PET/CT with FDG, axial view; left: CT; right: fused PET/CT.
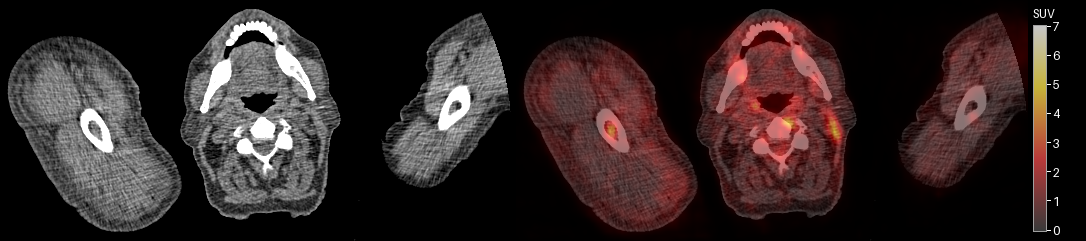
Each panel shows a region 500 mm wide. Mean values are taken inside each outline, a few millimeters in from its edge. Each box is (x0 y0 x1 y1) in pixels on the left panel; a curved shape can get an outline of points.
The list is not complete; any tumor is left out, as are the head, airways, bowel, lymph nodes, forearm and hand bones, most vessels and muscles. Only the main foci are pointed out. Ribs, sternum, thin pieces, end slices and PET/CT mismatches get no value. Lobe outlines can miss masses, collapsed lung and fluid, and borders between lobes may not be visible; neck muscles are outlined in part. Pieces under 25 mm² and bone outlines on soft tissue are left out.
Level of the upper cervical spine.
[{"structure": "left humerus", "location": "(438 85 469 130)", "uptake": "SUVmean 0.7"}, {"structure": "right humerus", "location": "(80 108 112 153)", "uptake": "SUVmean 2.1"}, {"structure": "cervical vertebrae (parts of two levels)", "location": "(251 117 274 136) and (280 118 290 130) and (234 128 240 136) and (275 131 291 148) and outline 244,138 250,143 250,148 261,157 270,154 274,149 274,153 268,158 270,168 266,168 264,171 263,161 255,156 253,151 248,153 238,151 238,141 and (278 143 285 147)", "uptake": "SUVmean 1.9"}]